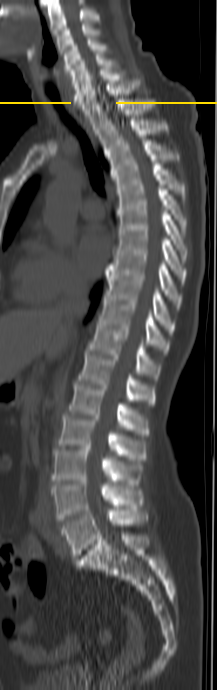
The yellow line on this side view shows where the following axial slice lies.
The slice is at C7.
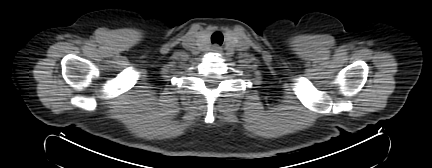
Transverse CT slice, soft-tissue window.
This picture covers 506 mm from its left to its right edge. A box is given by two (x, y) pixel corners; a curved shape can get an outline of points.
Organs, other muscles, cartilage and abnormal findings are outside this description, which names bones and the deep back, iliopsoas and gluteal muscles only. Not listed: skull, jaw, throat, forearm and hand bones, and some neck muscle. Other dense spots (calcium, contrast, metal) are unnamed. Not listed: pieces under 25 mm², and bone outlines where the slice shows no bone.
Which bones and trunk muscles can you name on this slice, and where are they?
Part of C6 at (206, 53)-(218, 55). C7: (197, 56)-(242, 75) and (214, 88)-(222, 95). Part of T1 at outline (181, 77) (198, 78) (207, 90) (214, 91) (211, 122) (205, 121) (208, 93) (204, 90) (178, 86) and (219, 79)-(245, 90). Left rib 1: (243, 80)-(251, 86). Right rib 1: (171, 77)-(181, 83). The left clavicle is at (296, 78)-(331, 112). The right clavicle is at (99, 69)-(137, 97). The left humerus is at (337, 59)-(368, 95). Right humerus: (61, 54)-(97, 90). The left scapula is at (332, 96)-(350, 112). Right scapula: (72, 91)-(94, 108). Left paraspinal muscles at (216, 95)-(238, 118). Right paraspinal muscles: (181, 92)-(204, 116).